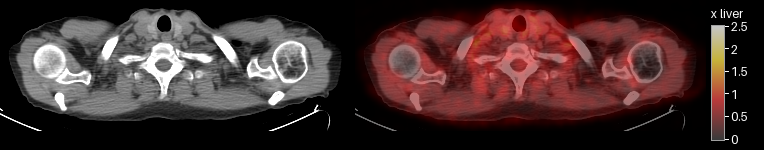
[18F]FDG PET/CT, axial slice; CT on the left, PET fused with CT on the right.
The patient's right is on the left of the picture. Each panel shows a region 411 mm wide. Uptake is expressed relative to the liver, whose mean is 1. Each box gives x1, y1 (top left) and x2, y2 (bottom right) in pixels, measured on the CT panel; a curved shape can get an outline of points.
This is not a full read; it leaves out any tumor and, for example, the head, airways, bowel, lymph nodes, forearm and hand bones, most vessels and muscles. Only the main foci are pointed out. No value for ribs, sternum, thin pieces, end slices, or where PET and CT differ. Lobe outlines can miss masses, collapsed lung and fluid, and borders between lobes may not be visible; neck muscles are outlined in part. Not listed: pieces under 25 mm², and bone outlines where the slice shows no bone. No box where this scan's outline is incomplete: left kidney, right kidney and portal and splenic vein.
Level of the thoracic inlet.
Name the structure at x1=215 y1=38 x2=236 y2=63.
Left clavicle.
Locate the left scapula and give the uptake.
At x1=247 y1=58 x2=277 y2=78 and x1=269 y1=91 x2=285 y2=103; mean uptake 0.5 times the liver's.
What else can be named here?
Left rib: x1=178 y1=51 x2=210 y2=62
Right scapula: x1=55 y1=68 x2=90 y2=83 and x1=54 y1=93 x2=65 y2=109; mean uptake 0.5 times the liver's
Right deep back muscles: x1=136 y1=74 x2=157 y2=96; mean uptake 0.6 times the liver's
Vertebrae (parts of three levels): x1=152 y1=42 x2=172 y2=51 and outline 171,52 186,64 168,81 166,94 162,98 156,77 145,68 138,68 138,65 152,53 168,55 and x1=185 y1=71 x2=192 y2=79 and x1=134 y1=73 x2=138 y2=78
Left deep back muscles: x1=169 y1=78 x2=190 y2=98; mean uptake 0.6 times the liver's
Right humerus: x1=34 y1=44 x2=66 y2=79; mean uptake 0.2 times the liver's
Left humerus: x1=273 y1=41 x2=307 y2=82; mean uptake 0.2 times the liver's
Right clavicle: x1=102 y1=38 x2=116 y2=60
Right thyroid lobe: x1=147 y1=18 x2=157 y2=37
Left thyroid lobe: x1=174 y1=22 x2=181 y2=36
Right rib: x1=120 y1=56 x2=145 y2=64